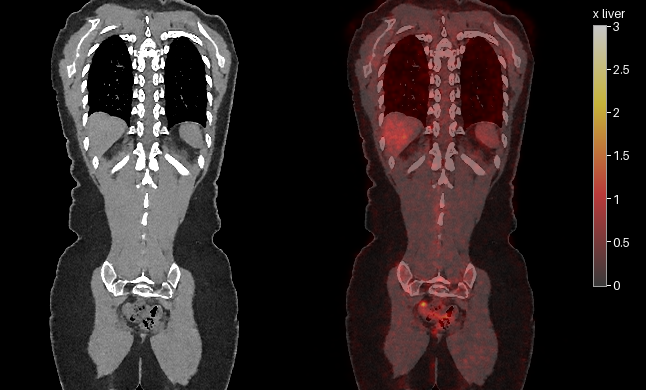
18F-FDG PET/CT, coronal reformat; CT on the left, PET fused with CT on the right.
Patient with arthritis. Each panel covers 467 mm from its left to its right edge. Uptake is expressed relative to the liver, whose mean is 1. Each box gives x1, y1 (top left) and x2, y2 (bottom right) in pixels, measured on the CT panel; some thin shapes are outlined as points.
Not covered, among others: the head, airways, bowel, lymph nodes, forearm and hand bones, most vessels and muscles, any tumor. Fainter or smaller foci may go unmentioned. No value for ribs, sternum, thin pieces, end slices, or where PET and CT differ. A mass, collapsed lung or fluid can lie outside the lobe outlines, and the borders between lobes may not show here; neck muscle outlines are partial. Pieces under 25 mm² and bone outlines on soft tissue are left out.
The plane lies in the back part of the trunk.
Liver x1=88 y1=112 x2=124 y2=154: here 0.8 times the whole liver's mean. Left lower lobe, x1=164 y1=36 x2=206 y2=126, mean uptake 0.4 times the liver's. The right lower lobe is at x1=87 y1=46 x2=132 y2=123, mean uptake 0.4 times the liver's. Right upper lobe: x1=92 y1=35 x2=124 y2=58. Spleen x1=179 y1=121 x2=202 y2=146: mean uptake 0.6 times the liver's. Left deep back muscles x1=145 y1=160 x2=188 y2=280 and x1=149 y1=14 x2=166 y2=39: mean uptake 0.3 times the liver's. Right deep back muscles, x1=102 y1=162 x2=144 y2=279 and x1=126 y1=14 x2=144 y2=41, mean uptake 0.3 times the liver's. The left gluteus maximus is at x1=153 y1=271 x2=199 y2=384, mean uptake 0.3 times the liver's. The right gluteus maximus is at x1=89 y1=269 x2=130 y2=373, mean uptake 0.3 times the liver's. Left ilium, x1=167 y1=262 x2=179 y2=288, mean uptake 0.6 times the liver's. Right ilium, x1=100 y1=260 x2=116 y2=290, mean uptake 0.6 times the liver's. Sacrum, x1=112 y1=272 x2=172 y2=298, mean uptake 0.5 times the liver's. The left scapula is at outline 199,22 206,33 215,42 218,53 223,56 222,65 219,64 219,60 217,59 216,46 212,40 200,31. Right scapula at outline 91,19 97,19 96,25 80,41 80,44 78,45 78,55 74,61 74,70 73,73 69,75 67,65 71,64 75,59 79,40 90,29. Vertebrae (parts of 14 levels) x1=145 y1=16 x2=147 y2=21 and x1=145 y1=27 x2=149 y2=35 and x1=159 y1=32 x2=166 y2=39 and x1=130 y1=35 x2=135 y2=41 and x1=140 y1=39 x2=155 y2=49 and x1=134 y1=49 x2=161 y2=61 and x1=137 y1=59 x2=144 y2=70 and x1=152 y1=59 x2=158 y2=69 and x1=153 y1=74 x2=157 y2=84 and x1=139 y1=75 x2=144 y2=85 and x1=139 y1=90 x2=144 y2=100 and x1=154 y1=91 x2=157 y2=100 and x1=137 y1=104 x2=143 y2=116 and x1=153 y1=104 x2=158 y2=118 and x1=137 y1=122 x2=142 y2=135 and x1=153 y1=122 x2=160 y2=135 and x1=149 y1=142 x2=160 y2=169 and x1=133 y1=144 x2=144 y2=169 and x1=135 y1=159 x2=139 y2=170 and x1=154 y1=159 x2=158 y2=170 and x1=142 y1=170 x2=152 y2=185 and x1=154 y1=184 x2=156 y2=188 and x1=144 y1=194 x2=147 y2=206 and x1=142 y1=212 x2=146 y2=224 and x1=142 y1=234 x2=144 y2=238: mean uptake 0.4 times the liver's. The right ribs are at x1=98 y1=25 x2=116 y2=34 and x1=121 y1=35 x2=129 y2=40 and x1=87 y1=44 x2=97 y2=55 and x1=128 y1=46 x2=133 y2=53 and x1=132 y1=60 x2=136 y2=68 and x1=82 y1=65 x2=87 y2=76 and x1=134 y1=75 x2=138 y2=83 and x1=82 y1=81 x2=85 y2=91 and x1=133 y1=90 x2=137 y2=98 and x1=82 y1=96 x2=86 y2=106 and x1=131 y1=106 x2=136 y2=113 and x1=82 y1=115 x2=85 y2=125 and x1=129 y1=126 x2=135 y2=133 and x1=84 y1=137 x2=87 y2=149 and x1=111 y1=156 x2=127 y2=173 and x1=92 y1=157 x2=97 y2=169. Left ribs: outline 169,31 180,31 184,32 186,35 193,35 197,37 202,44 201,45 197,43 188,35 167,36 167,32 and x1=162 y1=45 x2=168 y2=53 and x1=202 y1=56 x2=209 y2=68 and x1=159 y1=59 x2=163 y2=68 and x1=158 y1=74 x2=162 y2=83 and x1=206 y1=76 x2=212 y2=88 and x1=159 y1=89 x2=163 y2=96 and x1=208 y1=92 x2=212 y2=105 and x1=159 y1=106 x2=163 y2=113 and x1=206 y1=111 x2=212 y2=121 and x1=160 y1=127 x2=166 y2=134 and x1=206 y1=134 x2=210 y2=148 and outline 166,154 171,156 182,165 189,172 189,174 180,174 180,172 166,159 and x1=198 y1=156 x2=203 y2=168.